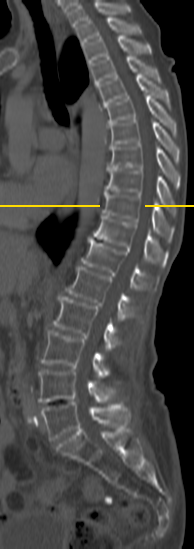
Sagittal CT along the spine; the yellow line, broken over the vertebra, marks the level of the next picture.
The line crosses the T10 vertebral body.
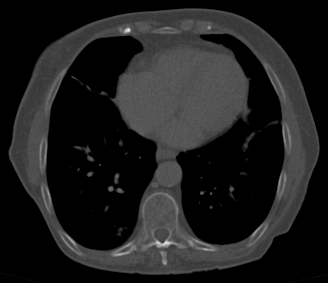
Transverse CT slice, bone window.
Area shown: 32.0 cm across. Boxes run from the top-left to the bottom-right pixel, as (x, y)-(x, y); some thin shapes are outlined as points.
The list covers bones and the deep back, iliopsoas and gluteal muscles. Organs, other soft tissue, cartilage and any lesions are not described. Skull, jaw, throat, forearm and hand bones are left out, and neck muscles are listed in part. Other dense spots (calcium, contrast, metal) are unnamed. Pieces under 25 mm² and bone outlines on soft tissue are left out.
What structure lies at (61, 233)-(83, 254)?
Right 9th rib.
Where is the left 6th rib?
At (265, 64)-(284, 100).
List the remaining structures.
Left 7th rib: (282, 124)-(290, 154)
Right 10th rib: (111, 236)-(140, 255)
Left deep back muscles: (168, 249)-(213, 263)
Right 6th rib: (45, 73)-(63, 112)
Part of T9: (161, 250)-(166, 263)
Left 9th rib: (247, 224)-(266, 246)
T10 vertebra: (136, 192)-(189, 249)
Right 8th rib: (42, 185)-(52, 212)
Right 7th rib: (39, 139)-(46, 172)
Right deep back muscles: (125, 250)-(158, 264)
Left 10th rib: (182, 232)-(215, 251)
Left 8th rib: (276, 172)-(284, 200)